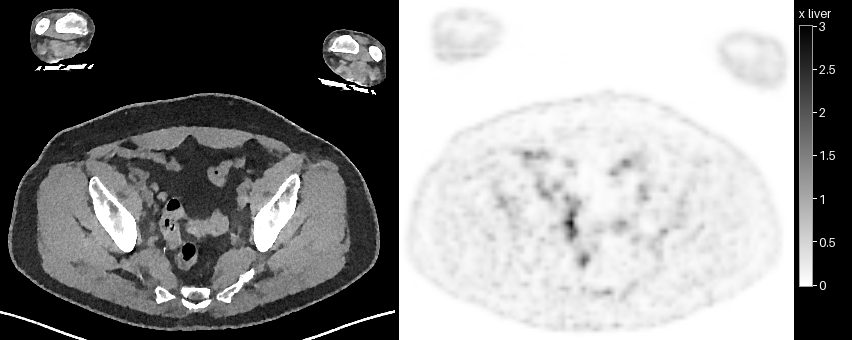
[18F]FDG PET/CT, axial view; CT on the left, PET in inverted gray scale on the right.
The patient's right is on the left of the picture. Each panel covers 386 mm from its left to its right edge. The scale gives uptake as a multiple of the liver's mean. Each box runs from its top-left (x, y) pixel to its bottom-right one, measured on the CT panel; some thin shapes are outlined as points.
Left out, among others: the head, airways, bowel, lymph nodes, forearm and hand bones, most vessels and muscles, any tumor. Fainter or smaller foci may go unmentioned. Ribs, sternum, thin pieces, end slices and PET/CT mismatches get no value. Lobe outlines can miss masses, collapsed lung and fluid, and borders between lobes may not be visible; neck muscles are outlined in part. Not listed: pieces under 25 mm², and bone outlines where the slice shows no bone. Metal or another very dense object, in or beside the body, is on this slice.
Pelvic level.
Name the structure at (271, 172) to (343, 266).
Left gluteus medius, mean uptake 0.2 times the liver's.
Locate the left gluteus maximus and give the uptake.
Outline (333, 252) (341, 253) (343, 261) (327, 277) (252, 308) (242, 311) (234, 308) (234, 298) (240, 292) (253, 289) (277, 273) (303, 269); mean uptake 0.2 times the liver's.
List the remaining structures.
Right iliac vein: (142, 188) to (153, 204)
Sacrum: (155, 289) to (211, 309) and (215, 286) to (239, 302); mean uptake 0.4 times the liver's
Left iliac vein: (237, 184) to (247, 207)
Left iliac artery: (242, 178) to (252, 187)
Right iliac artery: (137, 181) to (146, 189)
Left iliopsoas: (248, 155) to (299, 207); mean uptake 0.2 times the liver's
Left gluteus minimus: outline (308, 175) (318, 176) (309, 214) (289, 237) (280, 238) (280, 232) (296, 212) (302, 185); mean uptake 0.2 times the liver's
Right ilium: (89, 177) to (134, 252); mean uptake 0.5 times the liver's
Right iliopsoas: (88, 161) to (139, 212); mean uptake 0.2 times the liver's
Right gluteus medius: (39, 178) to (113, 266); mean uptake 0.2 times the liver's
Right gluteus minimus: outline (74, 175) (81, 176) (90, 212) (104, 228) (112, 246) (91, 235) (74, 214) (70, 200) (70, 179); mean uptake 0.2 times the liver's
Left ilium: (254, 174) to (299, 251) and (246, 273) to (251, 279); mean uptake 0.4 times the liver's
Right gluteus maximus: outline (42, 245) (52, 248) (68, 261) (141, 285) (153, 296) (155, 309) (142, 311) (60, 280) (45, 268) (40, 257); mean uptake 0.2 times the liver's